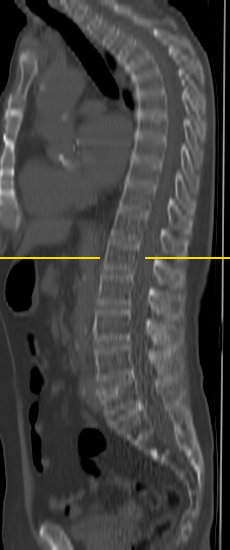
Sagittal CT along the spine; the yellow line, broken over the vertebra, marks the level of the next picture.
The slice is at L1.
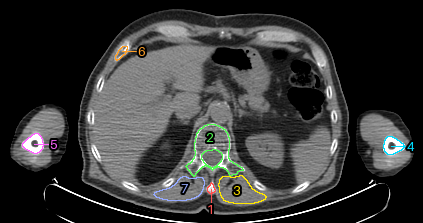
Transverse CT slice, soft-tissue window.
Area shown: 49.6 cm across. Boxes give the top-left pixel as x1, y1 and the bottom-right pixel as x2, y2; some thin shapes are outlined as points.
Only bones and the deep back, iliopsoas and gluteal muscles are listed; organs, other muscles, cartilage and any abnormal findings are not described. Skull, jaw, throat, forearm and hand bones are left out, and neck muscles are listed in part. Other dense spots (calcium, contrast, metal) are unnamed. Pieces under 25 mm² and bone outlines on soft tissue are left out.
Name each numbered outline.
1: T12
2: L1
3: left paraspinal muscles
4: left humerus
5: right humerus
6: right rib 7
7: right paraspinal muscles
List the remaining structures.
Left rib 7: x1=318 y1=63 x2=324 y2=68
Left rib 8: x1=326 y1=87 x2=331 y2=97
Left rib 9: x1=331 y1=111 x2=336 y2=122
Left rib 10: x1=330 y1=140 x2=336 y2=153
Left rib 11: x1=293 y1=183 x2=308 y2=192
Left rib 12: x1=254 y1=182 x2=264 y2=189
Right rib 8: x1=97 y1=78 x2=102 y2=91
Right rib 9: x1=88 y1=111 x2=92 y2=124
Right rib 10: x1=92 y1=146 x2=100 y2=161
Right rib 11: x1=123 y1=182 x2=137 y2=190
Right rib 12: x1=164 y1=179 x2=173 y2=186